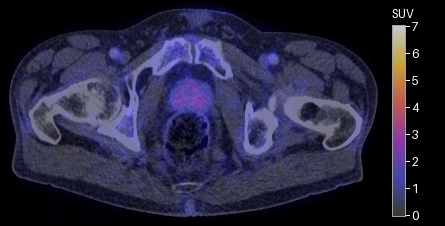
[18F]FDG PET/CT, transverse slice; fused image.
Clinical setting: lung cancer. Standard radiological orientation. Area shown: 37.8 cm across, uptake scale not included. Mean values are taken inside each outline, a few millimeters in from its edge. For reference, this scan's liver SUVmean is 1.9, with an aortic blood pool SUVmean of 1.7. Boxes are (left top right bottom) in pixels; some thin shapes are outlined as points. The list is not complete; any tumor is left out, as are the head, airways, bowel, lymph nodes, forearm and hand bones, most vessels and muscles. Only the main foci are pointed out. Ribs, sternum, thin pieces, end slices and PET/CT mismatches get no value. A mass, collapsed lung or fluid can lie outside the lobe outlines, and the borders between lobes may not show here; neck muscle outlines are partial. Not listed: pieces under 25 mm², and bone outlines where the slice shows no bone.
The slice passes through the pelvis.
The left femoral artery is at (269 53 277 63). Right femoral artery: (109 48 117 57). The left femoral vein is at (260 55 268 64). Right femoral vein at (118 51 130 61). Left gluteus maximus, (207 152 350 201), SUVmean 0.3. Right gluteus maximus (26 142 166 201): SUVmean 0.3. The left iliopsoas is at (284 64 320 90), SUVmean 0.5. Right iliopsoas (72 51 106 72): SUVmean 0.6. The left ischium is at (244 102 277 154), SUVmean 0.7. Left pubic bone (195 39 231 78): SUVmean 1.2. Right acetabulum, ischium and pubic bone outline 175,38 182,38 190,44 190,61 178,61 159,75 154,74 150,66 143,67 134,82 139,151 132,151 98,132 103,122 117,113 119,115 131,101 124,76 156,55 164,42: SUVmean 1.1. Coccyx or lowest sacrum: (178 182 197 192). Left femur, (282 95 361 150) and (267 95 275 115), SUVmean 0.3. Right femur, (29 77 121 143), SUVmean 0.3.